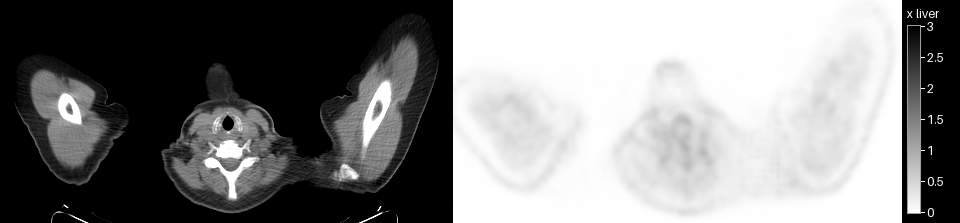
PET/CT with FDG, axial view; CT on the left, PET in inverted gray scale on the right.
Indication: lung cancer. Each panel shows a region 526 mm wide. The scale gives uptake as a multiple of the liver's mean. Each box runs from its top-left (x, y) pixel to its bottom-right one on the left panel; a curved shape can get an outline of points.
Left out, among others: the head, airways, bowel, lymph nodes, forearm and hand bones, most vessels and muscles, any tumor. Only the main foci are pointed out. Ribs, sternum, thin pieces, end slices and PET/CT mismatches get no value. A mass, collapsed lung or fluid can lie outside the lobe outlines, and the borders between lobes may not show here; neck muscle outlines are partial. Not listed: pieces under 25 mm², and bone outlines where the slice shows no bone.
Level of the lower cervical spine.
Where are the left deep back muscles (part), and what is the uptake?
At (238, 170) to (257, 190); mean uptake 0.5 times the liver's.
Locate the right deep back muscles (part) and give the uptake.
At (201, 169) to (224, 189); mean uptake 0.4 times the liver's.
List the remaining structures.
Right humerus: (57, 93) to (79, 122); mean uptake 0.5 times the liver's
Cervical vertebrae (parts of two levels): (207, 141) to (250, 157) and outline (208, 158) (217, 161) (228, 172) (235, 171) (247, 158) (258, 159) (241, 169) (233, 181) (235, 197) (231, 198) (227, 177) (218, 166) (205, 164)
Left humerus: (364, 81) to (392, 144); mean uptake 0.4 times the liver's